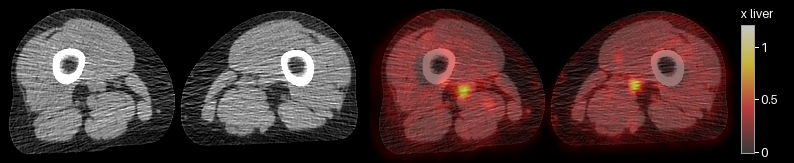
FDG PET/CT, axial slice; left: CT; right: fused PET/CT.
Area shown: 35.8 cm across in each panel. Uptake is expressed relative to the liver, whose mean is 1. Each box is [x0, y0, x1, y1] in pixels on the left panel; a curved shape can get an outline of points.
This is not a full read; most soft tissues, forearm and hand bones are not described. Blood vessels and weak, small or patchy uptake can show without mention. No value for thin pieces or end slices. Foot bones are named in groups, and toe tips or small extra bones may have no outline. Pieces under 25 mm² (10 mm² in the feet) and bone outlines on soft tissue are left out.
The slice passes through the thighs.
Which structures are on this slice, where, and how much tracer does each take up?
Left femur [281, 49, 314, 86]: about 0.1 x liver. The right femur is at [52, 48, 85, 84], about 0.2 x liver.